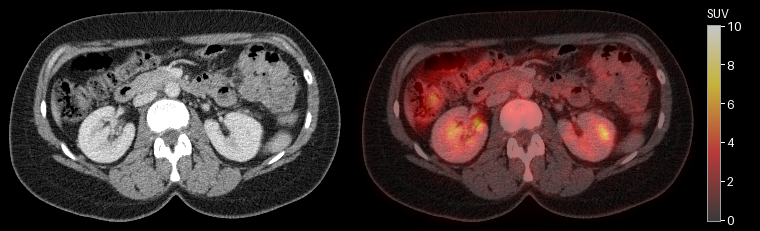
18F-FDG PET/CT, transverse slice; left: CT; right: fused PET/CT.
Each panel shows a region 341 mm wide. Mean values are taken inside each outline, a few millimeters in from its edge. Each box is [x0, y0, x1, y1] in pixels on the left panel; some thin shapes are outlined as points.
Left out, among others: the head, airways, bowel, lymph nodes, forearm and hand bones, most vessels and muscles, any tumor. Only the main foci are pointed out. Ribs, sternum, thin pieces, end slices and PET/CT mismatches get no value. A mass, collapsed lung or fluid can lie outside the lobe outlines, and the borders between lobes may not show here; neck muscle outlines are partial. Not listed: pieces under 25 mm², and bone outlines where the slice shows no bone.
The slice passes through the abdomen.
Left kidney [204, 112, 262, 160]: SUVmean about 3.1. Right kidney [78, 106, 134, 162]: SUVmean about 3.2. The liver is at [52, 103, 60, 125]. Pancreas at [136, 70, 160, 82]. The spleen is at [267, 132, 291, 152]. Aorta at [164, 83, 180, 97]. The inferior vena cava is at [133, 90, 155, 106]. Left deep back muscles [181, 149, 235, 193]: SUVmean about 0.8. Right deep back muscles [112, 158, 168, 196]: SUVmean about 0.8. Left psoas at [190, 112, 205, 139]. The right psoas is at [136, 117, 148, 146]. The vertebrae (parts of two levels) are at [147, 100, 186, 131] and [179, 135, 191, 154] and [155, 138, 163, 156] and outline 179,143 185,147 185,154 181,154 175,161 178,179 173,180 170,177 173,169 172,161 168,157 161,156 159,150 161,146 165,146 168,147 170,153 174,153 175,147. The right ribs are at [41, 101, 44, 116] and [62, 144, 74, 159]. The left ribs are at [304, 70, 311, 83] and [306, 113, 311, 128] and [269, 152, 283, 163].
Increased uptake in or close to the left kidney lies at [244, 124, 256, 140]; peak SUV 6.5 in this picture. On PET there is increased uptake at [92, 122, 109, 147], [114, 133, 120, 143] and [119, 116, 129, 130], in or next to the right kidney (highest among them: peak SUV 6.3 in this picture).
There is also increased uptake at [76, 93, 84, 105] (peak SUV 4.7 in this picture).